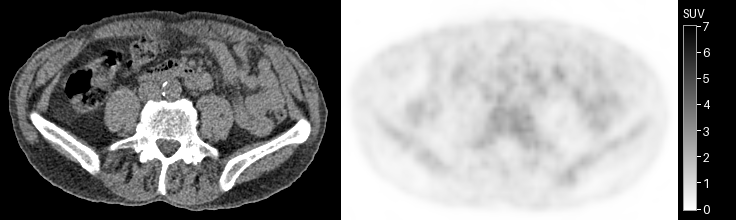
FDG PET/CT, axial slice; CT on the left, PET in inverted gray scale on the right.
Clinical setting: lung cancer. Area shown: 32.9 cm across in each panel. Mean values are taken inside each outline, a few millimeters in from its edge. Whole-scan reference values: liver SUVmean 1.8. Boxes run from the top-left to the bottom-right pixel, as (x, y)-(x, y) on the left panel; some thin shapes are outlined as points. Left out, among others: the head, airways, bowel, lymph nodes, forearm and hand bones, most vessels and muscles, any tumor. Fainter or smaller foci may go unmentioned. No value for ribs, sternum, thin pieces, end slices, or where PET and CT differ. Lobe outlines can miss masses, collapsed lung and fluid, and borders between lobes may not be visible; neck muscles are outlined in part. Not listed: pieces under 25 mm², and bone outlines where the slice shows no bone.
Lower abdomen, at the iliac crests.
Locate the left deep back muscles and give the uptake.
At (170, 170)-(215, 204); SUVmean about 0.6.
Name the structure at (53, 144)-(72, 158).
Right gluteus medius.
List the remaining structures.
Right ilium: outline (32, 111) (91, 149) (98, 157) (98, 171) (91, 173) (68, 150) (45, 136) (32, 122); SUVmean about 1.4
Right deep back muscles: (102, 159)-(158, 200); SUVmean about 0.7
Inferior vena cava: (139, 84)-(159, 98); SUVmean about 1.5, below the liver
Left gluteus medius: (239, 145)-(295, 181); SUVmean about 0.5
Aorta: (163, 81)-(181, 98); SUVmean about 1.5, below the liver
Left psoas: (199, 96)-(230, 138); SUVmean about 0.6
Right psoas: (103, 90)-(139, 130); SUVmean about 0.8
Vertebrae (parts of two levels): outline (177, 101) (190, 104) (194, 109) (195, 133) (216, 154) (206, 155) (195, 162) (178, 158) (170, 163) (162, 180) (163, 193) (159, 189) (162, 162) (153, 152) (148, 152) (141, 160) (140, 150) (131, 147) (112, 149) (111, 146) (137, 132) (149, 102) (172, 104) and (145, 153)-(155, 159); SUVmean about 2.1
Left ilium: outline (301, 119) (310, 124) (305, 140) (288, 143) (258, 158) (237, 175) (227, 190) (221, 188) (220, 177) (230, 160) (274, 140); SUVmean about 1.4